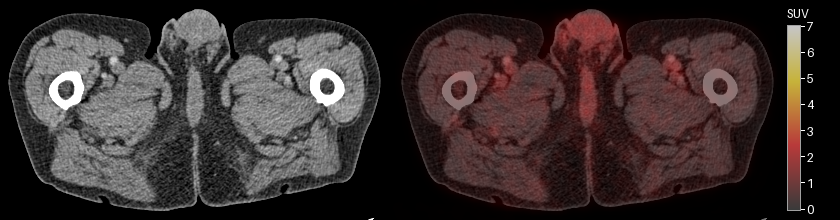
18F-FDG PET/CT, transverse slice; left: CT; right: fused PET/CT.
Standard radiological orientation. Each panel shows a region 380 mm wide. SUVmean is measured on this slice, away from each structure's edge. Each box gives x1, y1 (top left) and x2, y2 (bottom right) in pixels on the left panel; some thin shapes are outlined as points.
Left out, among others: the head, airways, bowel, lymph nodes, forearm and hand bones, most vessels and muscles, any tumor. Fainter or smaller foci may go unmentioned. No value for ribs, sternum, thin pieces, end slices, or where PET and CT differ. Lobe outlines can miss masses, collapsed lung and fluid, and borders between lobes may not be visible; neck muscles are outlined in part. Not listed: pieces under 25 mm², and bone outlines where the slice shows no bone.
Upper thighs.
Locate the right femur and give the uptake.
At x1=49 y1=71 x2=83 y2=109; SUVmean 0.6.
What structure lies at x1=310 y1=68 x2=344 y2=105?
Left femur, SUVmean 0.5.
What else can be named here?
Right gluteus maximus: x1=56 y1=130 x2=145 y2=194; SUVmean 0.5
Left gluteus maximus: x1=256 y1=127 x2=335 y2=182; SUVmean 0.5